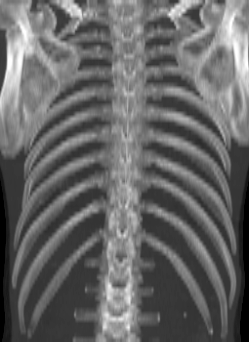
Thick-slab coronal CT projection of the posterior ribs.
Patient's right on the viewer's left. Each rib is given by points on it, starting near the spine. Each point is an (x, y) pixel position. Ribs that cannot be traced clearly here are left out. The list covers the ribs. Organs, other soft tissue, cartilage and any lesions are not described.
Right 1st rib: (95, 6) (75, 15)
Right 2nd rib: (96, 18)
Right 3rd rib: (98, 37) (78, 41)
Right 4th rib: (99, 51)
Right 5th rib: (99, 72) (78, 75)
Right 6th rib: (99, 91) (78, 97) (57, 110)
Right 7th rib: (99, 110) (77, 118) (56, 132)
Right 8th rib: (97, 133) (76, 140) (54, 155)
Right 9th rib: (96, 156) (74, 165) (53, 180)
Right 10th rib: (95, 181) (74, 192) (52, 211)
Right 11th rib: (94, 207) (72, 222) (50, 246)
Right 12th rib: (92, 241) (70, 260) (48, 294)
Left 1st rib: (153, 3) (176, 22)
Left 2nd rib: (154, 14) (197, 26)
Left 3rd rib: (156, 33) (176, 34)
Left 4th rib: (158, 51)
Left 5th rib: (158, 72) (178, 71)
Left 6th rib: (158, 89) (178, 93) (199, 104)
Left 7th rib: (157, 112) (177, 118) (198, 128)
Left 8th rib: (155, 135) (176, 143) (196, 154)
Left 9th rib: (154, 158) (174, 168) (195, 183)
Left 10th rib: (153, 181) (174, 190) (194, 208)
Left 11th rib: (152, 209) (173, 219) (193, 240)
Left 12th rib: (151, 240) (171, 254) (190, 282)